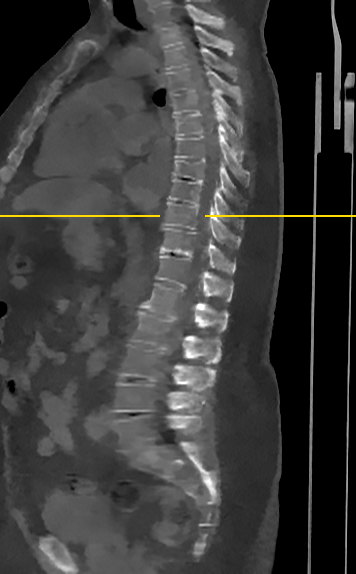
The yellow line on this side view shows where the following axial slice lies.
The line crosses the T10 vertebral body.
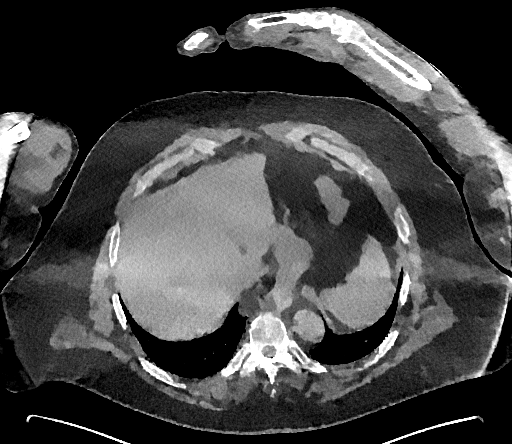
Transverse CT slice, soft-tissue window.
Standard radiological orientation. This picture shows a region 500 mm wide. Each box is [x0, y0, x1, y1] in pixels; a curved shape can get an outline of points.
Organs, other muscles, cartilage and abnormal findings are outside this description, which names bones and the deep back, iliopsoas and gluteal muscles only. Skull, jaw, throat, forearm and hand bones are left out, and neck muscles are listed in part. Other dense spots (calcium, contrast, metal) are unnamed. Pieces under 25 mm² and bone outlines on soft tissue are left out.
On this slice:
- Part of T9: [261, 365, 278, 383]
- T10 vertebra: [239, 313, 300, 377]
- Left 7th rib: [395, 208, 408, 241]
- Left 8th rib: [400, 273, 410, 304]
- Left 9th rib: [365, 330, 397, 366]
- Left 10th rib: outline 294,345 308,359 322,365 326,371 317,372 304,366 292,352
- Right 7th rib: [109, 224, 119, 264]
- Right 8th rib: [112, 294, 125, 327]
- Right 9th rib: outline 138,357 142,357 149,364 168,374 172,381 183,384 185,387 174,386 152,375 144,369
- Right 10th rib: [221, 345, 247, 376]
- Left deep back muscles: [278, 370, 333, 393]
- Right deep back muscles: [209, 371, 265, 398]